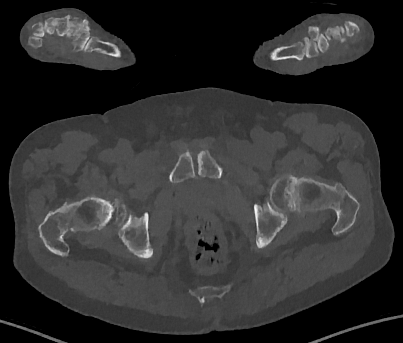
Transverse CT slice, bone window.
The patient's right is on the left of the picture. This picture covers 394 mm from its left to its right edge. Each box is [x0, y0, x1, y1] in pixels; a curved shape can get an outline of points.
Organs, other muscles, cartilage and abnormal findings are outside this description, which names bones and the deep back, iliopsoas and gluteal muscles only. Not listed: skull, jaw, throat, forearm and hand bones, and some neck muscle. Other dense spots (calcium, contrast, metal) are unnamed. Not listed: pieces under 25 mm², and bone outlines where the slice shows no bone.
The slice passes through the pelvis.
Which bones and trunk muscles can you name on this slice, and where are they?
The left acetabulum and ischium are at [253, 203, 286, 248]. The left pubic bone is at [196, 149, 222, 179]. The right acetabulum and ischium are at [118, 212, 152, 259]. Right pubic bone at [169, 150, 194, 183]. The coccyx or lowest sacrum is at [190, 284, 229, 303]. Left femur at [270, 174, 359, 233]. Right femur: [38, 195, 114, 254] and [116, 198, 126, 221]. Left gluteus maximus: outline 364,226 369,230 368,242 357,259 345,268 254,311 238,312 230,306 230,295 261,264 310,247 336,243. The right gluteus maximus is at [39, 257, 189, 316]. Left iliopsoas: [284, 149, 320, 172]. Right iliopsoas: [79, 167, 105, 189].